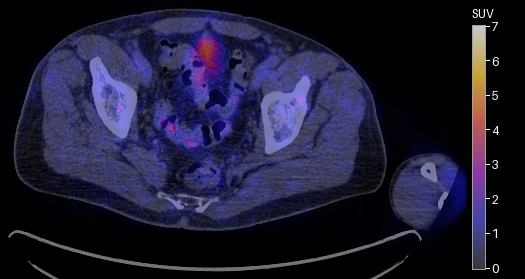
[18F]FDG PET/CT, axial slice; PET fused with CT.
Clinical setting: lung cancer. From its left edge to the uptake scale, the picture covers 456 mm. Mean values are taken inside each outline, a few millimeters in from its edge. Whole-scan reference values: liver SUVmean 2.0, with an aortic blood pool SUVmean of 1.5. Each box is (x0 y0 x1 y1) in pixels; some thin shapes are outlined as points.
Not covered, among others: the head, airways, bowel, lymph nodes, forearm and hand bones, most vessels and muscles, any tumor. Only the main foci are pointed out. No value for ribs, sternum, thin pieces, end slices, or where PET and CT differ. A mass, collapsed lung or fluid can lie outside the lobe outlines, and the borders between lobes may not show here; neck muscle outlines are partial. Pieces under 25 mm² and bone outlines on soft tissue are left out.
Pelvis.
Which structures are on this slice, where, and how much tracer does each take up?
| Structure | Location | Uptake |
|---|---|---|
| left external iliac artery | (266 55 280 66) | - |
| right external iliac artery | (132 50 142 63) | - |
| left external iliac vein | (252 61 270 88) | SUVmean about 1.4, below the liver |
| right external iliac vein | (138 60 151 85) | - |
| left gluteus maximus | (212 150 353 214) | SUVmean about 0.6 |
| right gluteus maximus | outline 47,126 71,143 106,153 133,167 162,205 159,208 141,205 113,189 55,168 44,151 | SUVmean about 0.6 |
| left gluteus medius | (300 90 360 157) | SUVmean about 0.8 |
| right gluteus medius | (43 66 86 142) | SUVmean about 0.7 |
| left gluteus minimus | outline 325,84 333,84 336,89 330,106 310,139 295,145 | SUVmean about 0.7 |
| right gluteus minimus | outline 69,61 76,61 82,69 83,86 103,128 89,122 78,105 74,90 67,82 66,64 | SUVmean about 0.7 |
| left iliopsoas | (266 53 330 88) | SUVmean about 0.8 |
| right iliopsoas | (80 38 137 85) | SUVmean about 0.6 |
| left ilium | (261 76 310 152) | SUVmean about 1.2 |
| right ilium | (89 58 136 137) | SUVmean about 1.2 |
| sacrum | (158 192 217 211) | - |
There is also increased uptake at (202 47 209 58) (peak SUV 4.4 in this picture).